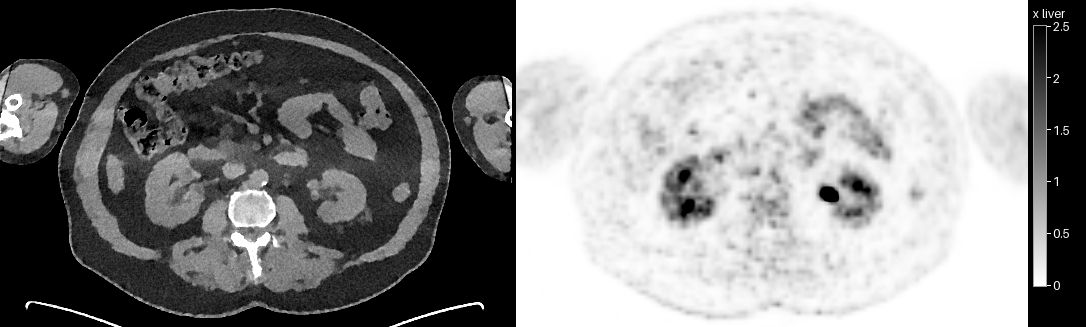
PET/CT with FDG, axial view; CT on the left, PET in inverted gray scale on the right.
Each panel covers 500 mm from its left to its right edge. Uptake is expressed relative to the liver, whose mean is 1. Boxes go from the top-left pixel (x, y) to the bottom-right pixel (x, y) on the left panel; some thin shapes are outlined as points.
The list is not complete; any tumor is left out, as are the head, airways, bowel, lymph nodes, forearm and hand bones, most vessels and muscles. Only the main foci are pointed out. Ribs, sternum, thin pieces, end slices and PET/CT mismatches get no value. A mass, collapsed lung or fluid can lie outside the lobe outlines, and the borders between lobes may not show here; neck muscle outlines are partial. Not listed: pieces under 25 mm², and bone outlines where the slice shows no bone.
Abdomen.
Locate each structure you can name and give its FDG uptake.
[{"structure": "left kidney", "location": "(318, 169) to (366, 222)", "uptake": "mean uptake 1.4 times the liver's"}, {"structure": "right kidney", "location": "(144, 154) to (203, 225)", "uptake": "mean uptake 1.6 times the liver's"}, {"structure": "liver", "location": "(107, 157) to (122, 191)"}, {"structure": "pancreas", "location": "(219, 138) to (251, 157)", "uptake": "mean uptake 0.6 times the liver's"}, {"structure": "aorta", "location": "(249, 169) to (268, 187)", "uptake": "mean uptake 1.0 times the liver's"}, {"structure": "inferior vena cava", "location": "(222, 163) to (244, 179)", "uptake": "mean uptake 0.8 times the liver's"}, {"structure": "left deep back muscles", "location": "(263, 244) to (330, 289)", "uptake": "mean uptake 0.3 times the liver's"}, {"structure": "right deep back muscles", "location": "(175, 247) to (250, 288)", "uptake": "mean uptake 0.3 times the liver's"}, {"structure": "left psoas", "location": "(277, 198) to (303, 234)", "uptake": "mean uptake 0.1 times the liver's"}, {"structure": "right psoas", "location": "(203, 199) to (225, 234)", "uptake": "mean uptake 0.2 times the liver's"}, {"structure": "vertebra", "location": "(227, 191) to (275, 227) and outline (233, 234) (240, 235) (247, 243) (255, 243) (264, 235) (269, 235) (268, 243) (258, 247) (255, 252) (260, 269) (258, 279) (253, 277) (249, 252) (243, 245) (233, 242)", "uptake": "mean uptake 0.8 times the liver's"}]
Increased uptake in or close to the left kidney lies at (304, 187) to (322, 201) and (336, 179) to (354, 194); brightest of these: peak above 2.5 times the liver's mean, the top of the scale. On PET there is increased uptake at (162, 169) to (174, 183), (164, 199) to (179, 217) and (181, 207) to (187, 211), in or next to the right kidney (highest among them: peak above 2.5 times the liver's mean, the top of the scale).